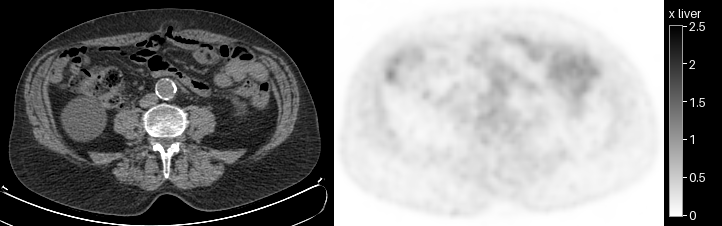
18F-FDG PET/CT, transverse slice; left: CT; right: PET, darker meaning more uptake.
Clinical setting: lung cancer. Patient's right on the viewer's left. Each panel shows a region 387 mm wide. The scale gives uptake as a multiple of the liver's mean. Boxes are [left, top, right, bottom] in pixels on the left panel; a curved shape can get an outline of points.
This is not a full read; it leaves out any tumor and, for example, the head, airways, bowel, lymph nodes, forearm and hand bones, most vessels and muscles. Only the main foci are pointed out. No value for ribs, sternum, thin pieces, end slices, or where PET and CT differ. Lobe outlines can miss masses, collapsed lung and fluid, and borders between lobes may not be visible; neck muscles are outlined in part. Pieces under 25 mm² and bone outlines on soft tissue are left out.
Abdominal level.
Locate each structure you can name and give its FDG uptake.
Outlined structures:
- Left kidney: [234, 101, 243, 109]
- Aorta: [156, 78, 175, 98]; mean uptake 0.8 times the liver's
- Inferior vena cava: [140, 92, 157, 107]
- Left deep back muscles: [173, 153, 220, 187]; mean uptake 0.3 times the liver's
- Right deep back muscles: [115, 155, 160, 188]; mean uptake 0.3 times the liver's
- Left psoas: [189, 107, 213, 139]; mean uptake 0.4 times the liver's
- Right psoas: [115, 109, 139, 139]; mean uptake 0.4 times the liver's
- Vertebra: [144, 104, 186, 136] and outline 155,145 159,145 165,153 172,145 176,145 178,148 169,159 167,177 163,171 164,165 161,153 153,149; mean uptake 0.6 times the liver's